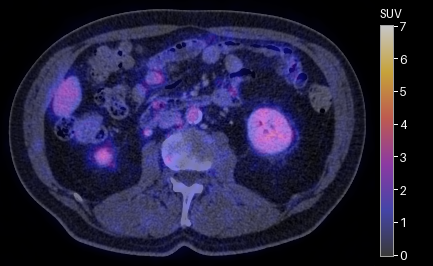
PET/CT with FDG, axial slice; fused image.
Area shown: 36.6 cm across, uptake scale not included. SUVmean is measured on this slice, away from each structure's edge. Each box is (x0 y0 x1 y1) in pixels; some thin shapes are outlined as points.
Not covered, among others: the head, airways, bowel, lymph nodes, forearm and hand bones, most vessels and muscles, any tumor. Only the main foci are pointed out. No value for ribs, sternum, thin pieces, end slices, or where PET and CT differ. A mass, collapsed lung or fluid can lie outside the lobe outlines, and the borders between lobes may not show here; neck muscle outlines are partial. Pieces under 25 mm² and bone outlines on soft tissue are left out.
The slice passes through the abdomen.
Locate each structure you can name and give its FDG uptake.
| Structure | Location | Uptake |
|---|---|---|
| left kidney | (247 107 291 152) | SUVmean 2.6 |
| right kidney | (95 149 111 163) | - |
| liver | (53 77 80 116) | SUVmean 2.2 |
| aorta | (184 107 202 123) | SUVmean 2.2 |
| inferior vena cava | (160 112 180 128) | - |
| left deep back muscles | (192 192 274 234) | SUVmean 0.6 |
| right deep back muscles | (100 193 179 234) | SUVmean 0.7 |
| left psoas | (217 135 232 180) | SUVmean 0.8 |
| right psoas | (143 143 159 182) | SUVmean 0.8 |
| vertebra | (161 135 209 169) and outline 172,180 186,187 193,184 202,186 202,191 195,192 189,201 186,210 189,225 181,223 184,197 182,192 173,189 | SUVmean 1.5 |
| right rib | (75 193 80 200) | - |